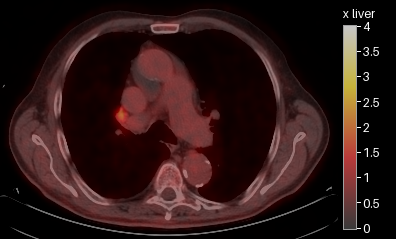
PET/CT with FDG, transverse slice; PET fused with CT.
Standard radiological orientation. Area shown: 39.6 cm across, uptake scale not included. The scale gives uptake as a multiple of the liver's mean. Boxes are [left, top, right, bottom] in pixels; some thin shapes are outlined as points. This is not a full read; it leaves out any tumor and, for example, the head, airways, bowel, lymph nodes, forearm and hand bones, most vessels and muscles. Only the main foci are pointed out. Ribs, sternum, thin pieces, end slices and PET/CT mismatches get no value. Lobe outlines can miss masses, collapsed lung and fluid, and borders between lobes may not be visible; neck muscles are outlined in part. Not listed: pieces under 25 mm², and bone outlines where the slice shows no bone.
Thoracic level.
Left lower lobe, [199, 147, 264, 201], mean uptake 0.3 times the liver's. Right lower lobe, [76, 142, 168, 197], mean uptake 0.3 times the liver's. The left upper lobe is at [152, 30, 275, 154], mean uptake 0.2 times the liver's. Right upper lobe [62, 33, 151, 163]: mean uptake 0.2 times the liver's. Aorta, [136, 50, 171, 79] and [182, 151, 211, 184], mean uptake 0.7 times the liver's. Pulmonary artery [162, 76, 209, 144] and [128, 117, 144, 127]: mean uptake 0.7 times the liver's. The left deep back muscles are at [174, 207, 200, 218]. Right deep back muscles [132, 205, 162, 217]: mean uptake 0.4 times the liver's. The left scapula is at outline 300,132 304,133 304,136 295,144 290,162 279,177 261,193 261,189 278,176 290,158 294,138. The right scapula is at outline 33,135 38,136 48,149 52,159 52,168 56,175 64,183 71,186 75,190 76,195 55,176 50,167 50,157 47,151 32,139. Sternum at [151, 24, 179, 33]. The vertebrae (parts of two levels) are at outline 168,163 179,171 181,194 198,204 198,209 184,204 167,209 158,203 144,203 158,194 155,187 157,176 162,166 and [165, 212, 170, 219], mean uptake 0.7 times the liver's. The right ribs are at [65, 36, 94, 69] and [54, 93, 60, 116] and [57, 133, 68, 160] and outline 80,180 108,204 98,203 89,198 78,185 77,181. Left ribs at [262, 57, 279, 100] and [269, 131, 279, 160] and [240, 177, 262, 203] and outline 183,185 192,194 207,201 219,203 222,206 218,208 204,207 182,188.
Focal uptake in the chest, right of the midline, next to the right upper lobe, at [116, 108, 125, 121]: peak uptake 2.0 times the liver's mean.